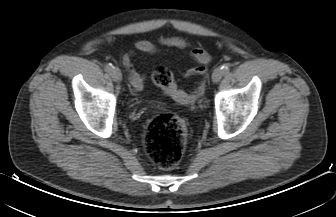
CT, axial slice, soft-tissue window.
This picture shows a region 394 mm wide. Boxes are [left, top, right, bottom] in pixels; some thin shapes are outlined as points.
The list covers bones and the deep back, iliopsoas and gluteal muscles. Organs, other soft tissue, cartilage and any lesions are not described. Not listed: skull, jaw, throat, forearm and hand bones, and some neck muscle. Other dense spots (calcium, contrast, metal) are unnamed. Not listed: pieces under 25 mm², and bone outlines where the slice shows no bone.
Pelvis.
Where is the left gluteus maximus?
At [193, 139, 297, 190].
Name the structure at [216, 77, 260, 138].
Left ilium and acetabulum.
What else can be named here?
Right gluteus minimus: outline 54,82 62,86 69,105 85,130 75,127 56,107 51,90
Right iliopsoas: [59, 58, 111, 91]
Left gluteus medius: [244, 91, 304, 144]
Left iliopsoas: [222, 60, 278, 87]
Right gluteus maximus: [39, 138, 134, 192]
Left gluteus minimus: outline 275,85 284,90 275,108 251,133 244,136 243,133 262,108 269,90
Right ilium: [72, 75, 114, 137]
Right gluteus medius: [31, 90, 66, 141]
Sacrum: [133, 174, 196, 191]